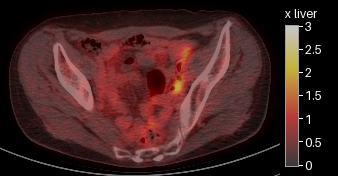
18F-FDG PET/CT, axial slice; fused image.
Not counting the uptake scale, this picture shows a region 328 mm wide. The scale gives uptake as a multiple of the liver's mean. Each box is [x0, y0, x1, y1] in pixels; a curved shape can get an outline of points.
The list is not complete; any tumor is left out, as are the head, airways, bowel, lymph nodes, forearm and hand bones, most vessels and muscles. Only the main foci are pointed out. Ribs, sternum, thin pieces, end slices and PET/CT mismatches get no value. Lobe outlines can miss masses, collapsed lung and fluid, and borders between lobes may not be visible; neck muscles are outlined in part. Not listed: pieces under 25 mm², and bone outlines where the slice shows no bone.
The slice passes through the pelvis.
On this slice:
Left external iliac artery: [182, 62, 186, 70]
Right external iliac artery: [95, 57, 103, 71]
Left external iliac vein: [184, 72, 190, 81]
Right external iliac vein: [95, 70, 103, 82]
Left gluteus maximus: outline 245,96 249,97 250,103 244,120 236,128 191,150 184,149 185,143 212,119 229,110; mean uptake 0.3 times the liver's
Right gluteus maximus: outline 33,102 78,123 106,143 112,155 103,154 49,132 36,114; mean uptake 0.4 times the liver's
Left gluteus medius: outline 243,36 248,36 255,45 259,62 256,75 237,97 209,113 209,106 217,92 242,62; mean uptake 0.3 times the liver's
Right gluteus medius: outline 29,42 37,45 37,72 52,91 80,114 79,117 56,106 36,102 26,92 21,78 21,57; mean uptake 0.3 times the liver's
Left gluteus minimus: outline 233,30 242,34 239,62 233,73 214,89 231,57 230,34; mean uptake 0.3 times the liver's
Right gluteus minimus: outline 43,41 50,48 53,73 73,101 56,91 41,70 38,58; mean uptake 0.3 times the liver's
Left iliopsoas: outline 219,28 220,34 212,55 200,73 191,76 185,65 187,57 205,47; mean uptake 0.4 times the liver's
Right iliopsoas: outline 57,34 94,62 94,72 90,77 85,77 69,59 57,39; mean uptake 0.4 times the liver's
Left ilium: outline 227,22 230,23 227,68 208,93 195,123 183,136 181,105 193,83 211,61; mean uptake 0.5 times the liver's
Right ilium: [53, 43, 92, 110]; mean uptake 0.6 times the liver's
Sacrum: outline 178,131 182,135 178,151 166,154 159,160 148,155 135,161 128,156 117,157 115,154 114,147 133,155 138,150 166,145 175,138; mean uptake 0.3 times the liver's